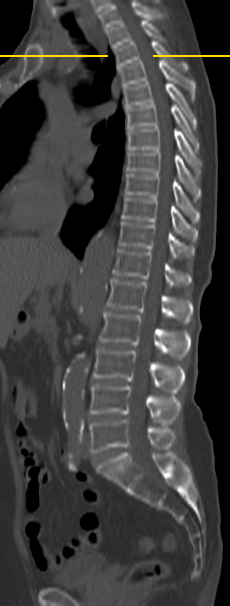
Sagittal CT along the spine; the yellow line, broken over the vertebra, marks the level of the next picture.
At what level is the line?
Level: T3.
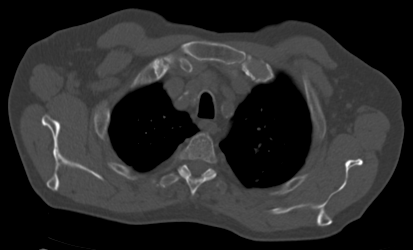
CT, axial slice, bone window.
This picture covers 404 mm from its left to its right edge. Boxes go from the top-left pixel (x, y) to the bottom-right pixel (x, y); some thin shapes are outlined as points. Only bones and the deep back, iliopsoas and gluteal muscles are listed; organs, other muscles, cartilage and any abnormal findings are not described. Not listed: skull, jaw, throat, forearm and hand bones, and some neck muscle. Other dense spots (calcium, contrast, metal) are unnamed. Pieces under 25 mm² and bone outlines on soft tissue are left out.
[{"structure": "T3 vertebra", "location": "(182, 133) to (215, 162) and (182, 173) to (215, 193)"}, {"structure": "part of T4", "location": "(160, 174) to (178, 186) and (179, 165) to (190, 175) and (202, 168) to (213, 175)"}, {"structure": "left 1st rib", "location": "(254, 63) to (273, 81)"}, {"structure": "left 2nd rib", "location": "(305, 82) to (325, 138)"}, {"structure": "left 3rd rib", "location": "(271, 174) to (305, 193)"}, {"structure": "right 1st rib", "location": "(131, 57) to (170, 87)"}, {"structure": "right 2nd rib", "location": "(94, 111) to (108, 139)"}, {"structure": "right 3rd rib", "location": "(108, 163) to (136, 179)"}, {"structure": "sternum", "location": "(181, 41) to (245, 64)"}, {"structure": "right clavicle", "location": "(179, 58) to (191, 71)"}, {"structure": "left scapula", "location": "outline (357, 158) (362, 163) (348, 171) (346, 184) (324, 206) (330, 223) (317, 224) (316, 212) (309, 207) (293, 208) (279, 214) (271, 212) (301, 203) (322, 203) (343, 183) (346, 161)"}, {"structure": "right scapula", "location": "outline (45, 115) (60, 125) (57, 137) (60, 153) (96, 172) (103, 181) (84, 170) (62, 166) (57, 171) (58, 188) (48, 187) (47, 182) (55, 171) (55, 160) (52, 134) (41, 122)"}, {"structure": "left deep back muscles", "location": "(199, 183) to (232, 206)"}, {"structure": "right deep back muscles", "location": "(156, 182) to (187, 199)"}]